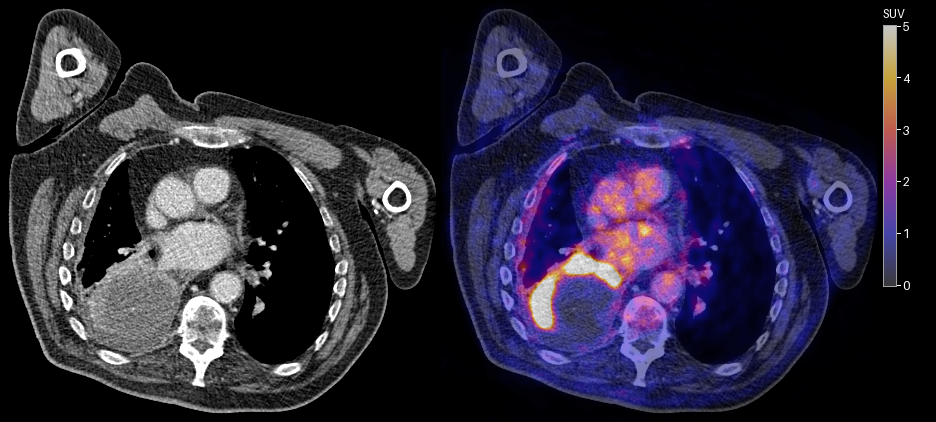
18F-FDG PET/CT, transverse slice; CT on the left, PET fused with CT on the right.
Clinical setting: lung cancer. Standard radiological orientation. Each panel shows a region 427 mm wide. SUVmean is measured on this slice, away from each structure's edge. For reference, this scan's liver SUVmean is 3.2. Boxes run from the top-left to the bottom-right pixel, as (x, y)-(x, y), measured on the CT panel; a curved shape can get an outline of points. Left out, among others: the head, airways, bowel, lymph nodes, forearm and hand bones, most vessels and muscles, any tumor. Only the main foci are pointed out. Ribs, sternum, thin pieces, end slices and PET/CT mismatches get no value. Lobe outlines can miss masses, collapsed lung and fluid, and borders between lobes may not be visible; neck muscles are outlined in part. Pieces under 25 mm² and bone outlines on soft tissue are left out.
The slice passes through the chest.
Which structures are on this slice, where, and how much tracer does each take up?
| Structure | Location | Uptake |
|---|---|---|
| left lower lobe | (236, 252)-(333, 362) and (249, 260)-(262, 268) | SUVmean about 0.4, well below the liver |
| right lower lobe | (84, 255)-(123, 279) | - |
| right middle lobe | (83, 217)-(139, 257) | - |
| left upper lobe | (231, 148)-(329, 262) | SUVmean about 0.7, well below the liver |
| right upper lobe | (94, 161)-(133, 227) | SUVmean about 0.6, well below the liver |
| left atrium | (165, 223)-(230, 268) | SUVmean about 2.5, below the liver |
| aorta | (154, 177)-(193, 217) and (209, 271)-(241, 302) | SUVmean about 2.4, below the liver |
| pulmonary artery | (193, 168)-(227, 202) | SUVmean about 2.4, below the liver |
| left deep back muscles | (208, 360)-(250, 388) | SUVmean about 0.6 |
| right deep back muscles | (145, 355)-(192, 384) | SUVmean about 0.7 |
| left humerus | (382, 181)-(410, 211) | SUVmean about 0.6 |
| right humerus | (55, 48)-(85, 76) | SUVmean about 0.4 |
| sternum | (194, 137)-(229, 145) | - |
| vertebrae (parts of two levels) | (189, 297)-(219, 308) and (180, 303)-(224, 385) | SUVmean about 1.2 |
| right ribs | (105, 154)-(124, 174) and (83, 189)-(95, 208) and (71, 218)-(81, 233) and (63, 243)-(73, 259) and (60, 268)-(70, 284) and (62, 292)-(71, 310) and (71, 318)-(85, 339) and (100, 351)-(128, 364) | - |
| left ribs | (296, 169)-(313, 191) and (320, 208)-(332, 225) and (330, 235)-(339, 251) and (336, 261)-(347, 273) and (334, 280)-(344, 296) and (330, 301)-(339, 320) and (316, 332)-(325, 350) and (274, 363)-(298, 374) | - |
There is a focus of increased uptake in the chest, right of the midline (peak over SUV 5, where the scale ends), at (90, 276)-(114, 327). A focus of increased uptake lies in the chest, right of the midline, at (123, 254)-(179, 286); peak over SUV 5, where the scale ends.